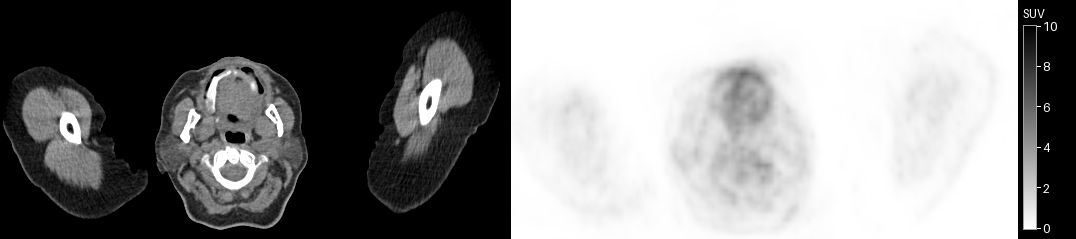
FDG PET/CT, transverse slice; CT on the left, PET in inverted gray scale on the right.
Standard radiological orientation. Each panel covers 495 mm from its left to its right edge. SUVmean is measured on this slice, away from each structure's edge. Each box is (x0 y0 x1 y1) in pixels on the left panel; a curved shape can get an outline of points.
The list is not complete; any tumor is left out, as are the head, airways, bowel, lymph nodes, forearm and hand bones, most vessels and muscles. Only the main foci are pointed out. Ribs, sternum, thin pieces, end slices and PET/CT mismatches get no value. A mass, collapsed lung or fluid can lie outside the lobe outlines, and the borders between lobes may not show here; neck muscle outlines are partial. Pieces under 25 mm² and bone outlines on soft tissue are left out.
Level of the upper cervical spine.
[{"structure": "left humerus", "location": "(419 79 441 124)", "uptake": "SUVmean about 1.0"}, {"structure": "right humerus", "location": "(60 112 80 143)", "uptake": "SUVmean about 0.8"}, {"structure": "cervical vertebrae (parts of two levels)", "location": "(226 150 237 162) and (212 151 254 189) and (201 154 210 165) and (258 156 267 164)"}]
A focus of increased uptake lies at the level of the upper neck, over 4 cm in front of the spine, near the midline, at (214 68 252 124); peak SUV 5.9 in this picture. Focal uptake at the level of the upper neck, left of the midline, in front of the spine, at (236 99 257 122): peak SUV 4.4 in this picture.